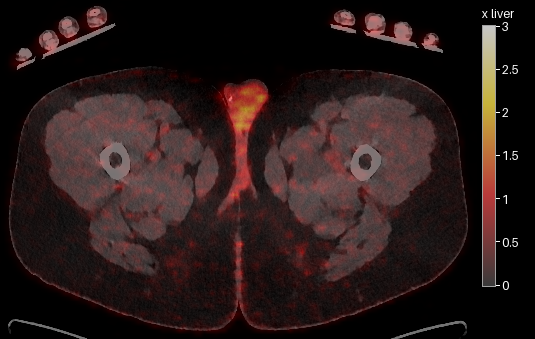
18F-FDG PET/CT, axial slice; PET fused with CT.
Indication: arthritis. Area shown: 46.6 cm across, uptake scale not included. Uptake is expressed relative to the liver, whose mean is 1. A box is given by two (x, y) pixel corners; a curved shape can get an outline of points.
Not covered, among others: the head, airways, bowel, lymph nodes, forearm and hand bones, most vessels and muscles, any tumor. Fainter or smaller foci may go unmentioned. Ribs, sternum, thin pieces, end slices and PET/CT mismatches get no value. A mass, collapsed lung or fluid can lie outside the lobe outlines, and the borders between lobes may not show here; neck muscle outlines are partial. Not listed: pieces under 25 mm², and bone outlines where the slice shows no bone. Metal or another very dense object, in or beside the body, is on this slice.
Level of the upper thighs, below the pelvic bones.
Outlined structures:
- Left gluteus maximus: (338, 210)-(385, 266)
- Right gluteus maximus: (95, 214)-(145, 266)
- Left femur: (351, 143)-(381, 180)
- Right femur: (99, 140)-(129, 179)